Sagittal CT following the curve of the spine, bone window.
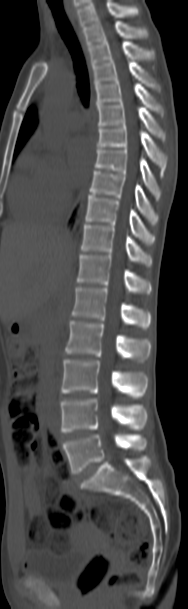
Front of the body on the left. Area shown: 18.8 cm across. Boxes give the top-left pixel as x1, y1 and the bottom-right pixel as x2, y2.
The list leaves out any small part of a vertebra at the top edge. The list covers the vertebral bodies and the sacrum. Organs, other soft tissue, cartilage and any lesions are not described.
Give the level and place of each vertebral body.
T1: x1=78 y1=7 x2=95 y2=23. T2: x1=84 y1=24 x2=104 y2=42. T3: x1=90 y1=45 x2=110 y2=62. The T4 vertebra is at x1=93 y1=63 x2=116 y2=80. T5 at x1=96 y1=84 x2=121 y2=101. T6: x1=99 y1=105 x2=124 y2=125. The T7 vertebra is at x1=99 y1=129 x2=127 y2=146. T8 at x1=96 y1=150 x2=127 y2=170. The T9 vertebra is at x1=92 y1=174 x2=124 y2=194. T10 at x1=87 y1=198 x2=118 y2=222. T11 at x1=83 y1=226 x2=113 y2=251. T12 at x1=78 y1=255 x2=110 y2=281. The L1 vertebra is at x1=73 y1=288 x2=105 y2=317. L2: x1=66 y1=321 x2=102 y2=353. L3 at x1=61 y1=360 x2=98 y2=392. L4 at x1=61 y1=399 x2=96 y2=431. L5: x1=64 y1=435 x2=102 y2=471. Sacrum and coccyx at x1=81 y1=459 x2=167 y2=599.